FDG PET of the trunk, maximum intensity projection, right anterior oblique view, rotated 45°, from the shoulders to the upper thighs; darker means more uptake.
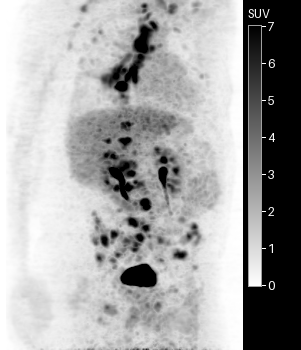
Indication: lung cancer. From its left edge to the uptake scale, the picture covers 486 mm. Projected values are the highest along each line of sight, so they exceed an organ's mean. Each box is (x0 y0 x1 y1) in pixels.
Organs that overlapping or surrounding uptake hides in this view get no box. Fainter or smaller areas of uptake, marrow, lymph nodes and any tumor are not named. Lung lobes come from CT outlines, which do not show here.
[{"structure": "liver", "location": "(67 104 184 198)", "uptake": "around SUV 3.1 as projected"}, {"structure": "left kidney", "location": "(142 139 188 203)", "uptake": "peak above the display maximum of SUV 7"}, {"structure": "right kidney", "location": "(89 140 131 201)", "uptake": "peak above the display maximum of SUV 7"}, {"structure": "bladder", "location": "(118 262 163 293)", "uptake": "peak above the display maximum of SUV 7"}]
Increased uptake in the chest, near the midline covers (99 20 159 99) (peak above the display maximum of SUV 7). There is a focus of increased uptake over the spine (peak above the display maximum of SUV 7), at (137 197 152 212). A focus of increased uptake lies over the spine, at (124 179 145 192); peak above the display maximum of SUV 7. There is a focus of increased uptake over the spine (peak above the display maximum of SUV 7), at (116 136 133 150). An area of increased uptake lies over the spine, covering (108 153 138 179); peak above the display maximum of SUV 7. Focal uptake over the sacrum, at (132 232 145 243): peak above the display maximum of SUV 7.